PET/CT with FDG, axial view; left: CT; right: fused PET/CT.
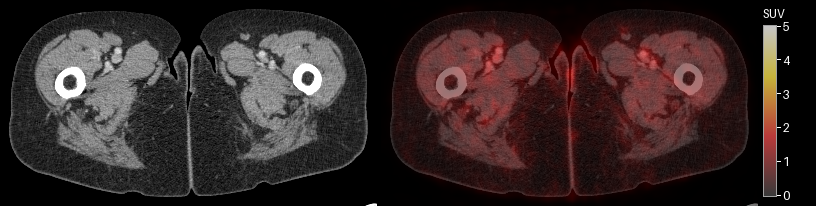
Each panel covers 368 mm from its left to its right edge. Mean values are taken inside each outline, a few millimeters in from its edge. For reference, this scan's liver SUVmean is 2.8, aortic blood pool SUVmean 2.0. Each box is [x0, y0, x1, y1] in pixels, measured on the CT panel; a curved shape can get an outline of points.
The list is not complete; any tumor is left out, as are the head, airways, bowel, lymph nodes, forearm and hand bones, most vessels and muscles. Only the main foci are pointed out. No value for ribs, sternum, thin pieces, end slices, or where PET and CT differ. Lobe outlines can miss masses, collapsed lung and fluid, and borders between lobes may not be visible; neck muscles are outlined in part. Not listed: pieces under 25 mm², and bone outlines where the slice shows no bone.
Level of the upper thighs, below the pelvic bones.
The left gluteus maximus is at [257, 111, 313, 156], SUVmean about 0.6. Right gluteus maximus, [58, 117, 136, 165], SUVmean about 0.6. Left femur, [293, 63, 321, 94], SUVmean about 0.6. Right femur [55, 66, 85, 98]: SUVmean about 0.6.